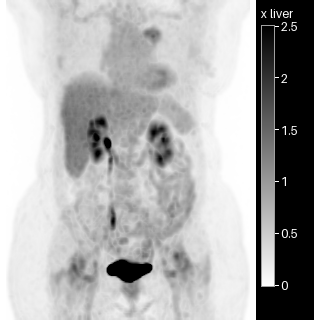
FDG PET of the trunk, maximum intensity projection, anterior view, from the shoulders to the upper thighs; darker means more uptake.
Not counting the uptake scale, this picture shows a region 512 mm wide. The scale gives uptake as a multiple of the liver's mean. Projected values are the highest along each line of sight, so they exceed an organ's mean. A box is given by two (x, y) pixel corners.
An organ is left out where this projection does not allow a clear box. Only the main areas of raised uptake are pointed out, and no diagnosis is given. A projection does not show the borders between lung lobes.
Liver (60, 78)-(154, 190): projected value about 1.1 x the liver's mean. Right kidney (75, 114)-(111, 168): peak above 2.5 times the liver's mean, the top of the scale. The left kidney is at (141, 122)-(173, 175), peak above 2.5 times the liver's mean, the top of the scale. Urinary bladder, (105, 257)-(152, 283), peak above 2.5 times the liver's mean, the top of the scale.
Focal uptake in the chest, left of the midline, at (144, 30)-(155, 38): peak uptake 1.6 times the liver's mean.
Further areas of uptake project over the abdomen or pelvis at (110, 212)-(115, 225); peak above 2.5 times the liver's mean, the top of the scale.